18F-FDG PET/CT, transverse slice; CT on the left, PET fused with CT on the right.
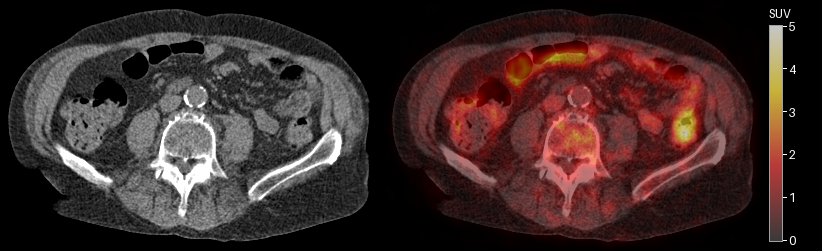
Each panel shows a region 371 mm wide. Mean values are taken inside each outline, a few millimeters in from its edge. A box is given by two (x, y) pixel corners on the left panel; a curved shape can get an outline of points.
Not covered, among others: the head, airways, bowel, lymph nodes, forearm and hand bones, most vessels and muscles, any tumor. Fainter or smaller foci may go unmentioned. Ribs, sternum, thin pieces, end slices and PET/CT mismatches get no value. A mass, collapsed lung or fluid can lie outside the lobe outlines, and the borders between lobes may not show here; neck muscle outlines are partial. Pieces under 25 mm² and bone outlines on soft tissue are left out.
Lower abdomen, at the iliac crests.
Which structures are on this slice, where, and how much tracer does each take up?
Aorta, (184, 86)-(207, 105), mean SUV 1.1. IVC (159, 94)-(180, 111): mean SUV 1.5. Left paraspinal muscles, (191, 185)-(244, 227), mean SUV 0.8. Right paraspinal muscles, (118, 177)-(177, 224), mean SUV 0.7. Left gluteus medius at (298, 169)-(320, 182). The left psoas muscle is at (224, 115)-(250, 161), mean SUV 0.9. Right psoas muscle (128, 111)-(158, 156): mean SUV 0.8. Left iliac bone, outline (330, 128) (337, 129) (341, 135) (340, 151) (334, 162) (325, 162) (288, 177) (261, 199) (250, 201) (248, 191) (251, 186) (268, 172) (291, 165) (311, 152), mean SUV 0.8. Right iliac bone, outline (53, 143) (83, 158) (112, 182) (102, 185) (88, 181) (62, 161), mean SUV 0.7. Vertebrae (parts of two levels), (151, 112)-(224, 214) and (156, 169)-(161, 177), mean SUV 1.8.
There is also increased uptake at (296, 126)-(303, 137) (SUV up to 4.6 here), outside the named organs.